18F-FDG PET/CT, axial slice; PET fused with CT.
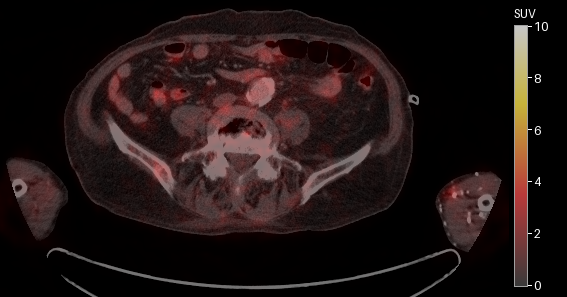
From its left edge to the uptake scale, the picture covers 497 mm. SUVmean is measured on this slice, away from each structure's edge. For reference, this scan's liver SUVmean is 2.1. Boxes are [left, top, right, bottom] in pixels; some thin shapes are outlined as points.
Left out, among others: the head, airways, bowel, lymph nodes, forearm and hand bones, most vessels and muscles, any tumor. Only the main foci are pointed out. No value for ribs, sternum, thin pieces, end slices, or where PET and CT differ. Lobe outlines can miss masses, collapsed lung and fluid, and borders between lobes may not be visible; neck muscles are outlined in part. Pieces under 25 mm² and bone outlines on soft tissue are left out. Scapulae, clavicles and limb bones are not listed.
Lower abdomen, at the iliac crests.
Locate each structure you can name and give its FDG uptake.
Aorta [246, 78, 273, 104]: SUVmean 1.7, below the liver. Inferior vena cava: [214, 92, 236, 105]. Left deep back muscles [246, 185, 294, 221]: SUVmean 0.7. The right deep back muscles are at [180, 174, 230, 218], SUVmean 0.6. Right gluteus medius at [129, 158, 150, 174]. Left psoas, [278, 109, 308, 142], SUVmean 1.0. Right psoas [172, 106, 207, 136]: SUVmean 0.8. Left hip bone, outline 369,142 370,150 362,161 324,182 301,202 301,186 309,175 350,157, SUVmean 0.6. Right hip bone, outline 109,118 132,142 168,165 176,182 171,196 150,168 136,156 120,150 109,131, SUVmean 1.2. The vertebrae (parts of two levels) are at [181, 131, 300, 176] and [211, 165, 225, 179] and [258, 168, 273, 179], SUVmean 0.9.